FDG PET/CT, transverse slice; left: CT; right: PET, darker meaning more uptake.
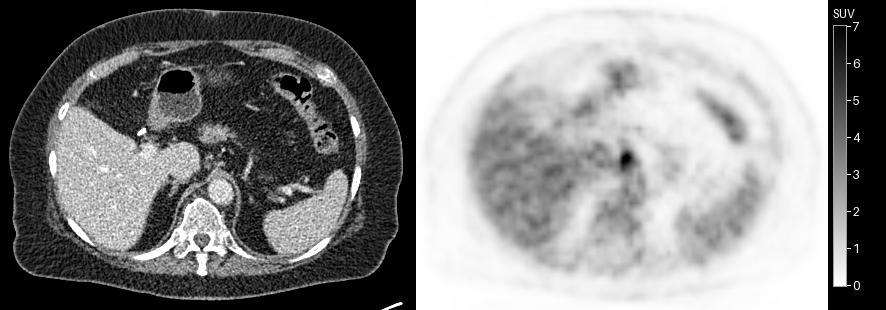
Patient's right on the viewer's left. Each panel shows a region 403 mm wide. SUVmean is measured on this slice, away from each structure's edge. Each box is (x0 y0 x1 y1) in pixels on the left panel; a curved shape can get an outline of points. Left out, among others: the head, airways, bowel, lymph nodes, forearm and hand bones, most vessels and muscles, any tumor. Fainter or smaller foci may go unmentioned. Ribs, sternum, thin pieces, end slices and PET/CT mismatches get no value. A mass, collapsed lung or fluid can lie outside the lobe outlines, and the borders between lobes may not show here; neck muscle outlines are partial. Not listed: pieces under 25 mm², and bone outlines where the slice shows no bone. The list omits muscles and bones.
Abdominal level.
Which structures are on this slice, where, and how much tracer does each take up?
Outlined structures:
- Right adrenal gland: (163 180 185 196)
- Liver: (56 106 198 249); SUVmean 3.2
- Pancreas: (198 123 235 142)
- Spleen: (264 170 348 253); SUVmean 2.5
- Stomach: (149 65 200 122) and (207 68 232 84); SUVmean 1.7
- Aorta: (207 179 232 204); SUVmean 2.6
- Inferior vena cava: (169 160 192 179); SUVmean 2.5
- Portal and splenic vein: (276 183 314 195) and (139 142 158 158)
There is increased uptake at (204 151 216 169) (peak above SUV 7, the top of the scale).